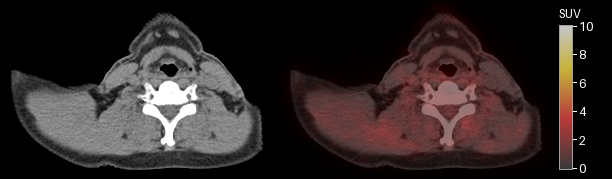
18F-FDG PET/CT, axial view; left: CT; right: fused PET/CT.
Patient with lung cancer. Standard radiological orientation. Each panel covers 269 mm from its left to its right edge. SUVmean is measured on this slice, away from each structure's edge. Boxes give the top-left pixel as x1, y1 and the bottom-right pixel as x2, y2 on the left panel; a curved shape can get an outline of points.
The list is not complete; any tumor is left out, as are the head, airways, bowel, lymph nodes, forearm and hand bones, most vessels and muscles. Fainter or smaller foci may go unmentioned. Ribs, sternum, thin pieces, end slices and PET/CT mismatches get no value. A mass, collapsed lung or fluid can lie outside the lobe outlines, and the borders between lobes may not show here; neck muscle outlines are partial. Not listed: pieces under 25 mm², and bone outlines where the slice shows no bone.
The slice passes through the lower neck.
| Structure | Location | Uptake |
|---|---|---|
| left deep back muscles (part) | x1=175 y1=118 x2=204 y2=143 | SUVmean about 1.6 |
| right deep back muscles (part) | x1=131 y1=119 x2=158 y2=143 | SUVmean about 1.3 |
| cervical vertebrae (parts of two levels) | x1=139 y1=82 x2=199 y2=103 and x1=182 y1=104 x2=194 y2=109 and x1=143 y1=106 x2=154 y2=109 and outline 154,109 169,122 182,110 194,110 194,112 183,115 176,121 171,132 173,143 168,145 165,141 162,143 166,132 163,122 158,117 143,111 | SUVmean about 1.2 |